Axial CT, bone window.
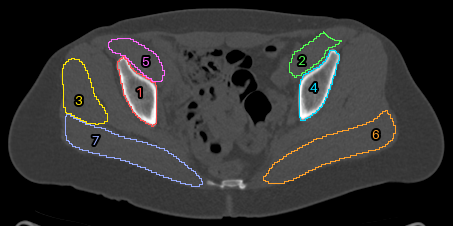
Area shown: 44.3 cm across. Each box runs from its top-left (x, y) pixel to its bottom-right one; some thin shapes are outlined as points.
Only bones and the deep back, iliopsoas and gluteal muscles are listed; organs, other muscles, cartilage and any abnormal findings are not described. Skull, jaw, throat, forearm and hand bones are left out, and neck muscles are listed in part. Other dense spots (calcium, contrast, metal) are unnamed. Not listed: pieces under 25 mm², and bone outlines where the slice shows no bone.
Pelvic level.
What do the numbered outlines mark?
1: right ilium
2: left iliopsoas
3: right gluteus medius
4: left ilium
5: right iliopsoas
6: left gluteus maximus
7: right gluteus maximus
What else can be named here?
Sacrum: (208, 179) to (245, 187)
Left gluteus medius: (322, 42) to (385, 129)
Left gluteus minimus: (326, 48) to (353, 112)
Right gluteus minimus: (92, 58) to (131, 117)